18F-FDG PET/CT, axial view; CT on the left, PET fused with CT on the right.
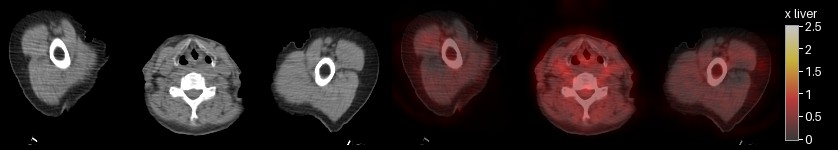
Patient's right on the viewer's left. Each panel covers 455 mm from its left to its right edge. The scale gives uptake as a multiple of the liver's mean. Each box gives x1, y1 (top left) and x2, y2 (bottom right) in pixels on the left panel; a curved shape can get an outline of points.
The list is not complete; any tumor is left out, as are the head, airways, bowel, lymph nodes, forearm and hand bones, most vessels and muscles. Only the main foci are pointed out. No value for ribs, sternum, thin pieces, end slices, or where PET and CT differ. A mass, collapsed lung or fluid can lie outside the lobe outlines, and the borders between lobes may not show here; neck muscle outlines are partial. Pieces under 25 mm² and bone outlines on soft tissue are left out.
The slice passes through the middle of the neck.
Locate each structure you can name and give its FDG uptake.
Outlined structures:
- Left deep back muscles (part): x1=199 y1=105 x2=214 y2=119
- Right deep back muscles (part): x1=166 y1=102 x2=185 y2=117; mean uptake 0.5 times the liver's
- Left humerus: x1=316 y1=57 x2=334 y2=84; mean uptake 0.5 times the liver's
- Right humerus: x1=49 y1=38 x2=69 y2=67; mean uptake 0.4 times the liver's
- Cervical vertebrae (parts of two levels): x1=181 y1=73 x2=202 y2=88 and outline 203,80 206,88 214,87 215,91 211,97 198,103 194,111 196,117 191,119 190,105 181,96 174,96 170,88 180,89 182,82 187,88 181,90 183,93 189,99 195,100 203,92 201,88 197,88